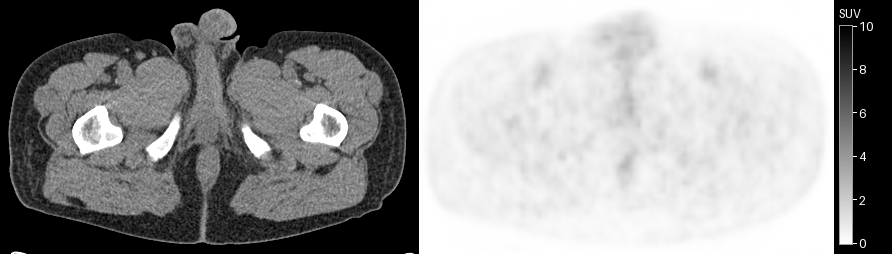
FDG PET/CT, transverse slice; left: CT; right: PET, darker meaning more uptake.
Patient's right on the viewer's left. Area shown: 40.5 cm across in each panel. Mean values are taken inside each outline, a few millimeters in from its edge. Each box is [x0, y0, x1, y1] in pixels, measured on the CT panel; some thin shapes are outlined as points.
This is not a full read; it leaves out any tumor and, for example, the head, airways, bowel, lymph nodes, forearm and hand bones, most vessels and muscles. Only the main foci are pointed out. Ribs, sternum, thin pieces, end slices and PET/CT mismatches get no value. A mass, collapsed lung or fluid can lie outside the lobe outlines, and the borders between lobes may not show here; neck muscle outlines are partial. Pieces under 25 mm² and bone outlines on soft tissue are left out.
Pelvis.
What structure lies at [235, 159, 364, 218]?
Left gluteus maximus, SUVmean 0.7.
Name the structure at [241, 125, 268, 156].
Left ischium, SUVmean 1.1.
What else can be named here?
Left femur: [300, 104, 347, 146]; SUVmean 1.1
Right femur: [72, 105, 121, 153]; SUVmean 1.1
Right inferior pubic (ischiopubic) ramus and ischium: [146, 116, 179, 159]; SUVmean 1.2
Right gluteus maximus: [52, 160, 177, 212]; SUVmean 0.7